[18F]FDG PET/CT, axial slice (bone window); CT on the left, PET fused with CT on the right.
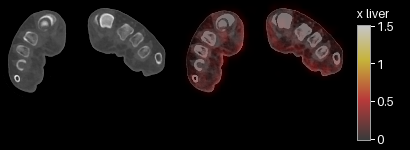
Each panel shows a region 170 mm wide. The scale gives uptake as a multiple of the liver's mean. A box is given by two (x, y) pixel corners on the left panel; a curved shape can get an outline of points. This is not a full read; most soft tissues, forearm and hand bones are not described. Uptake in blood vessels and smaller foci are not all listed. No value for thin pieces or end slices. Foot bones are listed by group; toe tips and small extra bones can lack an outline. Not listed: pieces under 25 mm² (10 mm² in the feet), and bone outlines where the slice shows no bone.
Ankle or foot level.
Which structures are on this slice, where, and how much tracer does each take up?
The left metatarsals are at (118, 24)-(149, 58) and (93, 13)-(114, 34), about 0.1 x liver. Right metatarsal and toe bones (17, 30)-(37, 70) and (37, 15)-(56, 32) and (15, 74)-(19, 81): about 0.1 x liver. Left toe bones: (155, 53)-(162, 63).